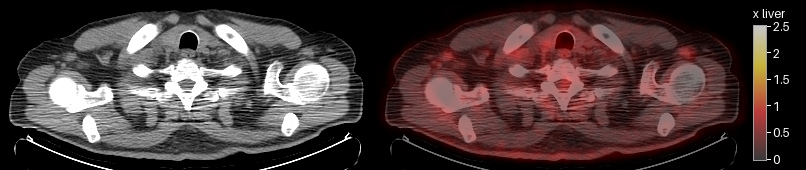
FDG PET/CT, axial view; CT on the left, PET fused with CT on the right.
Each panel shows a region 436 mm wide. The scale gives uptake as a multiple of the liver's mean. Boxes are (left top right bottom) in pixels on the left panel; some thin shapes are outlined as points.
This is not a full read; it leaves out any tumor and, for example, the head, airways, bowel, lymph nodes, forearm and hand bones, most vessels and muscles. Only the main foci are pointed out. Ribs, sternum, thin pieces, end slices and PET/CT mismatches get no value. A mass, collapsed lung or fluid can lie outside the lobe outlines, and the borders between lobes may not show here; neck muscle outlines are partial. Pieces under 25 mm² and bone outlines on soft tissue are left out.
Lower neck and top of the chest.
Left thyroid lobe: (188 26 208 50). Right thyroid lobe at (167 26 187 50). Left deep back muscles, (192 98 214 123), mean uptake 0.5 times the liver's. The right deep back muscles are at (160 97 181 121), mean uptake 0.5 times the liver's. Left clavicle (216 25 247 53): mean uptake 0.1 times the liver's. The right clavicle is at (127 25 157 53), mean uptake 0.3 times the liver's. Left humerus, (292 63 328 104), mean uptake 0.1 times the liver's. Right humerus, (49 76 81 108), mean uptake 0.2 times the liver's. Left scapula, (263 69 300 103) and (282 112 299 134), mean uptake 0.4 times the liver's. The right scapula is at outline 103,86 110,88 112,97 90,111 99,135 98,139 91,141 82,128 86,112 69,111 66,108 79,99 81,87 93,92, mean uptake 0.4 times the liver's. Vertebrae (parts of two levels), (165 64 206 109) and (157 91 170 100) and (205 91 217 100), mean uptake 0.5 times the liver's. Right ribs at (134 66 173 77) and (132 88 167 96). The left ribs are at (200 66 240 76) and (218 88 235 95).